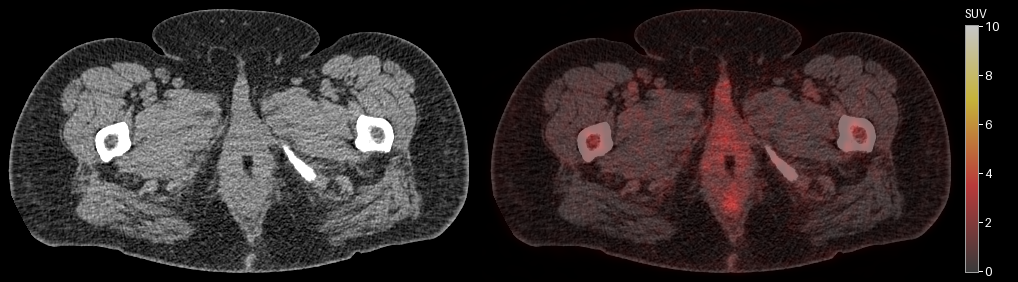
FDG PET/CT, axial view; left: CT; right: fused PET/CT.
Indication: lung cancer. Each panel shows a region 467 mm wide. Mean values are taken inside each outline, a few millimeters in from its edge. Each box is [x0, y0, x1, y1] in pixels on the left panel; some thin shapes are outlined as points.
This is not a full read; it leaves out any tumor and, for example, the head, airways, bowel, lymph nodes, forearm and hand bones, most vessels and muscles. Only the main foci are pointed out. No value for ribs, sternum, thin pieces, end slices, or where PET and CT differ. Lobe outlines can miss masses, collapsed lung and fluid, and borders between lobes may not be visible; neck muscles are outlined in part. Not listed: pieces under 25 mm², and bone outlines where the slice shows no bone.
Pelvis.
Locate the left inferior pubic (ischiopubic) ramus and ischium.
Outline 284,144 296,158 299,158 314,172 314,179 306,179 296,170 284,151.
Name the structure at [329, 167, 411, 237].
Left gluteus maximus, SUVmean 0.5.
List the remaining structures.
Right femur: [95, 122, 130, 161]; SUVmean 1.6
Right gluteus maximus: [79, 177, 185, 240]; SUVmean 0.4
Left femur: [355, 115, 393, 151]; SUVmean 1.4